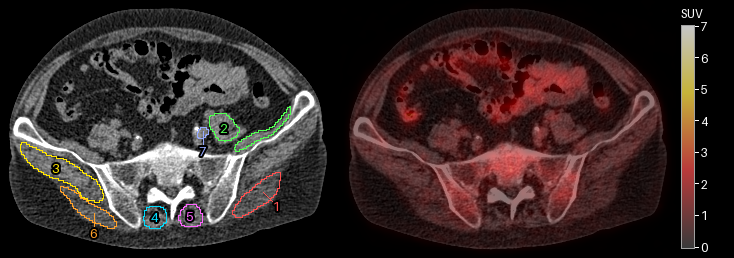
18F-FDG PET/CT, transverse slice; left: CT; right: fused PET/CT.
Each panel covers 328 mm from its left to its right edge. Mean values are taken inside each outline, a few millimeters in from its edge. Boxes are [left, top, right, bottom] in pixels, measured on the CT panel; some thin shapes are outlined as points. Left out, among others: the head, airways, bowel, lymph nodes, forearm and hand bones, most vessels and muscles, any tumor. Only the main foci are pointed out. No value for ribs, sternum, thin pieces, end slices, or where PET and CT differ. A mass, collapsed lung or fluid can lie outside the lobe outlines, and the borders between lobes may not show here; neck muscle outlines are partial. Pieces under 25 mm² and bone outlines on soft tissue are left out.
Pelvis.
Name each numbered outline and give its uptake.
1: left gluteus maximus, SUVmean 0.7
2: left psoas and iliacus, SUVmean 0.9
3: right gluteus medius, SUVmean 0.8
4: right deep back muscles, SUVmean 0.5
5: left deep back muscles, SUVmean 0.6
6: right gluteus maximus, SUVmean 0.7
7: left iliac vein
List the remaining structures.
Left iliac artery: [204, 110, 214, 118]
Right iliac artery: [110, 119, 120, 126]
Right iliac vein: [120, 129, 129, 137]
Left gluteus medius: outline 309,113 314,116 310,138 286,160 267,169 248,185 241,185 247,161 258,152 276,146; SUVmean 0.8
Right iliopsoas: [49, 124, 119, 162]; SUVmean 0.9
Left ilium: outline 301,90 313,96 313,106 274,140 260,143 245,156 233,202 219,220 210,223 207,218 209,196 226,171 230,155 240,155 258,141 273,136 291,115 295,96; SUVmean 1.3
Right ilium: outline 20,116 26,116 36,131 53,146 71,150 89,163 105,164 114,182 136,204 140,213 139,226 130,226 110,209 100,179 91,166 71,152 44,148 15,135 13,126; SUVmean 1.3
Sacrum: [106, 142, 229, 195] and outline 186,186 193,189 193,198 180,200 173,217 170,217 169,203 163,200 147,202 147,193 154,187 167,198 174,199; SUVmean 1.6